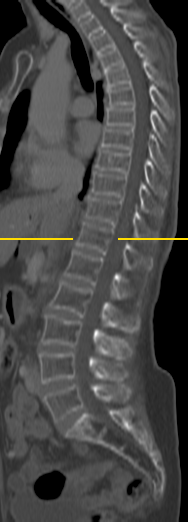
Sagittal CT along the spine; the yellow line, broken over the vertebra, marks the level of the next picture.
The line crosses the T12 vertebral body.
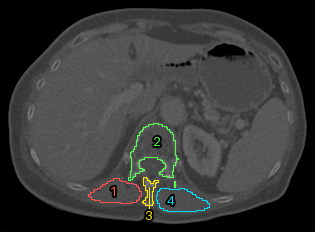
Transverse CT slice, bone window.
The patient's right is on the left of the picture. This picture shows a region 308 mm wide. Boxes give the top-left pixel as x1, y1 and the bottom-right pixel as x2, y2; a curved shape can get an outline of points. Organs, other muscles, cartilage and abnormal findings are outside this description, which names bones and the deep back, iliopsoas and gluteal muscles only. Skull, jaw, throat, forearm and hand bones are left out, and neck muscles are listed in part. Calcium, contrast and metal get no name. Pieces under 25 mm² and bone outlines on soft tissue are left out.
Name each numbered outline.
1: right paraspinal muscles
2: T12
3: T11
4: left paraspinal muscles
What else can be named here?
Left rib 7: x1=270 y1=55 x2=279 y2=66
Left rib 8: x1=280 y1=81 x2=287 y2=91
Left rib 9: x1=288 y1=112 x2=292 y2=123
Left rib 10: x1=268 y1=163 x2=279 y2=177
Left rib 11: x1=213 y1=197 x2=232 y2=202
Right rib 6: x1=74 y1=34 x2=86 y2=43
Right rib 7: x1=51 y1=60 x2=59 y2=70
Right rib 8: x1=37 y1=78 x2=44 y2=88
Right rib 9: x1=28 y1=106 x2=33 y2=119
Right rib 10: x1=31 y1=149 x2=39 y2=165
Right rib 11: x1=68 y1=183 x2=87 y2=190
Right rib 12: x1=124 y1=154 x2=128 y2=162